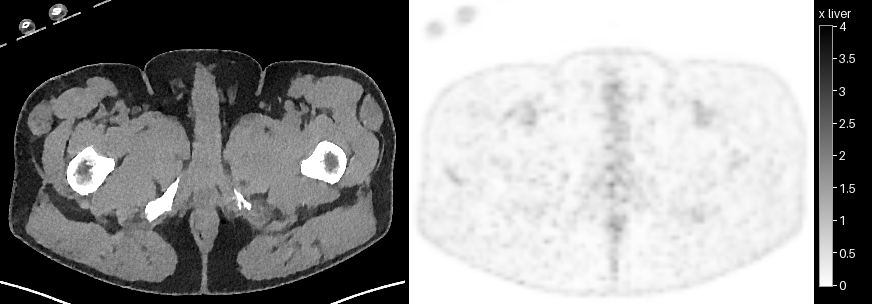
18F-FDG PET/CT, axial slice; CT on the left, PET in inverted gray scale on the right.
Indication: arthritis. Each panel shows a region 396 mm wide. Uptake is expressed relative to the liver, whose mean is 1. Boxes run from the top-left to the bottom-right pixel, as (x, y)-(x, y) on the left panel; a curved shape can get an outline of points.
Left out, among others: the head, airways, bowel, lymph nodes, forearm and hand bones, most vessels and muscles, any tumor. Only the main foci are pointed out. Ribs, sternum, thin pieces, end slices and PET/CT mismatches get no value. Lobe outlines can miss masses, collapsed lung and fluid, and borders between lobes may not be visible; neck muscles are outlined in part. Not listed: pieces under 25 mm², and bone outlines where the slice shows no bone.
Pelvic level.
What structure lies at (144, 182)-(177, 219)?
Right inferior pubic (ischiopubic) ramus and ischium.
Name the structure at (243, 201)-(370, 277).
Left gluteus maximus, mean uptake 0.2 times the liver's.
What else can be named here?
Left femur: (301, 140)-(346, 182); mean uptake 0.3 times the liver's
Right femur: (66, 146)-(114, 194); mean uptake 0.2 times the liver's
Right gluteus maximus: (34, 201)-(173, 277); mean uptake 0.2 times the liver's
Left inferior pubic (ischiopubic) ramus and ischium: (235, 192)-(249, 208)